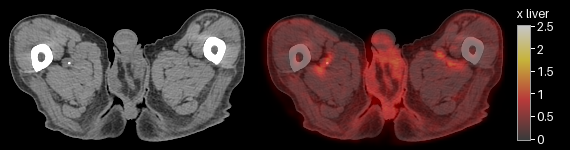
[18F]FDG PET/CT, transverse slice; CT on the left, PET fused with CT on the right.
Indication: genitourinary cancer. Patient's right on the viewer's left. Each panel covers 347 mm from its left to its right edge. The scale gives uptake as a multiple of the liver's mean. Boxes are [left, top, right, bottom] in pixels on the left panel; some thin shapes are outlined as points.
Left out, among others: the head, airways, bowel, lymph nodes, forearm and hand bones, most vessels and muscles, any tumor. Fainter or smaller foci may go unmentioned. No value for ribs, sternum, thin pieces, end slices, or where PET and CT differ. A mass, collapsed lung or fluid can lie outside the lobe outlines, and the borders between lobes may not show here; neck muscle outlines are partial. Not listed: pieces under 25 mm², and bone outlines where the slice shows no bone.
Level of the upper thighs, below the pelvic bones.
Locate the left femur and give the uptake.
At [203, 36, 225, 63]; mean uptake 0.2 times the liver's.
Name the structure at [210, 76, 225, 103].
Left gluteus maximus.
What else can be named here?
Right femur: [31, 43, 52, 70]; mean uptake 0.3 times the liver's
Right gluteus maximus: [52, 107, 74, 126]